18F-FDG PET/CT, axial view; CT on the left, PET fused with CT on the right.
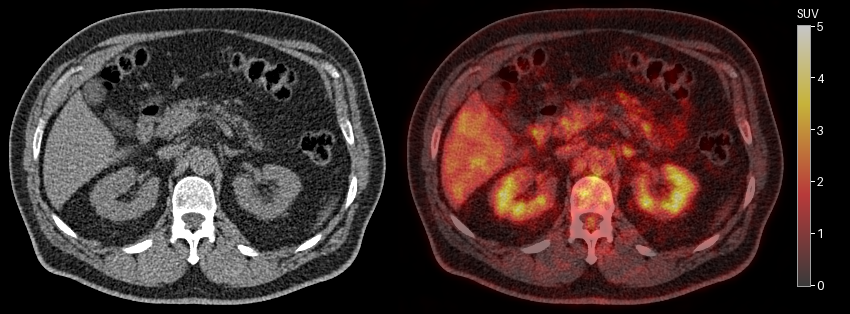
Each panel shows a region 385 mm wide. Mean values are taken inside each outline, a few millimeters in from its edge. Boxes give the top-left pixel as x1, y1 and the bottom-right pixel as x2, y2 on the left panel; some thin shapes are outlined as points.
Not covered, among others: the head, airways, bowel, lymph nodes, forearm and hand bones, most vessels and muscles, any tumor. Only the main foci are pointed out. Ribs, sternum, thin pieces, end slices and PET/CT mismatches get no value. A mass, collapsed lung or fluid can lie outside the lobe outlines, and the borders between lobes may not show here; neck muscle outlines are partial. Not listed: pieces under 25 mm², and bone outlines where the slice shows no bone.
Abdomen.
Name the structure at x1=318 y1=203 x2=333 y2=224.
Spleen.
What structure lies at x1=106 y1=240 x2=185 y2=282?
Right deep back muscles, SUVmean 0.7.
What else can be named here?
Aorta: x1=189 y1=148 x2=216 y2=174; SUVmean 1.9
Left adrenal gland: x1=224 y1=146 x2=243 y2=156
Gallbladder: x1=84 y1=80 x2=103 y2=104
Left kidney: x1=232 y1=165 x2=300 y2=219; SUVmean 3.0
Vertebrae (parts of two levels): x1=171 y1=177 x2=214 y2=242 and outline 181,228 191,234 205,229 206,236 201,236 196,243 197,261 194,264 189,261 191,245 185,237 177,236; SUVmean 2.3
Portal and splenic vein: outline 189,112 199,112 201,115 210,114 219,118 231,129 233,136 226,136 220,126 206,116 197,117 191,124 183,127 181,121
Right ribs: x1=34 y1=118 x2=43 y2=156 and x1=52 y1=214 x2=74 y2=236 and x1=123 y1=240 x2=150 y2=251
Right kidney: x1=90 y1=168 x2=159 y2=221; SUVmean 2.7
Left ribs: x1=340 y1=120 x2=353 y2=142 and x1=348 y1=177 x2=356 y2=205 and x1=297 y1=234 x2=320 y2=250 and x1=238 y1=245 x2=257 y2=254
Pancreas: x1=157 y1=98 x2=206 y2=137 and outline 211,105 223,106 231,114 248,121 253,131 262,137 263,147 258,150 246,145 246,138 240,136 241,129 221,120 219,114 212,113; SUVmean 1.7
Left deep back muscles: x1=200 y1=237 x2=274 y2=284; SUVmean 0.7
Inferior vena cava: x1=157 y1=145 x2=180 y2=159
Liver: x1=43 y1=92 x2=128 y2=208; SUVmean 2.1
Increased uptake in or close to the left kidney lies at x1=274 y1=192 x2=282 y2=207; peak SUV 4.4 in this picture. On PET there is increased uptake at x1=102 y1=191 x2=107 y2=198, in or next to the right kidney (peak SUV 4.3 in this picture).